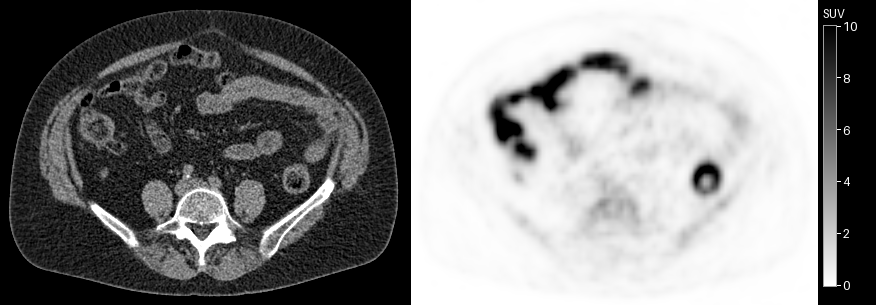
FDG PET/CT, axial view; left: CT; right: PET, darker meaning more uptake.
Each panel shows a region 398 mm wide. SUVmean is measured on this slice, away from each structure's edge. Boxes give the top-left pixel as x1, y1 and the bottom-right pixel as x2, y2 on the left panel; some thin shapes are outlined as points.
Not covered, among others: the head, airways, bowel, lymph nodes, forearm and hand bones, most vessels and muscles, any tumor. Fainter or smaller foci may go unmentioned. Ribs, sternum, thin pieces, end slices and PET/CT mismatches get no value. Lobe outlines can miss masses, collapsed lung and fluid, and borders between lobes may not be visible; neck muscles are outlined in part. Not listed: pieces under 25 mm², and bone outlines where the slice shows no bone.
Level of the iliac crests.
On this slice:
Left common iliac artery: x1=209 y1=177 x2=222 y2=188
Right common iliac artery: x1=181 y1=164 x2=193 y2=179
Left common iliac vein: x1=189 y1=178 x2=208 y2=187
Right common iliac vein: x1=174 y1=180 x2=188 y2=194
Left paraspinal muscles: x1=209 y1=246 x2=257 y2=279; mean SUV 0.7
Right paraspinal muscles: x1=138 y1=241 x2=197 y2=277; mean SUV 0.7
Left gluteus medius: outline 317,208 326,209 322,220 294,244 284,247 287,235; mean SUV 0.6
Left psoas muscle: x1=234 y1=180 x2=263 y2=216; mean SUV 0.8
Right psoas muscle: x1=143 y1=181 x2=173 y2=216; mean SUV 1.0
Left iliac bone: outline 327,177 334,183 330,194 283,235 271,256 264,256 260,251 264,231 305,203; mean SUV 1.9
Right iliac bone: outline 92,201 133,232 136,247 129,247 116,231 95,214 90,208 89,203; mean SUV 1.4
Vertebra: x1=157 y1=189 x2=239 y2=264; mean SUV 2.7
Further areas of uptake in the abdomen or pelvis: x1=78 y1=52 x2=240 y2=161 and x1=280 y1=160 x2=310 y2=195; brightest of these: peak above the display maximum of SUV 10.